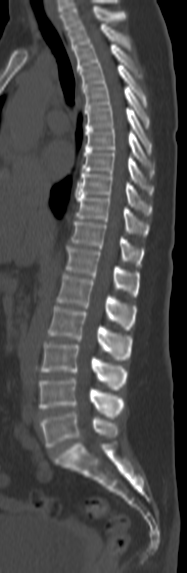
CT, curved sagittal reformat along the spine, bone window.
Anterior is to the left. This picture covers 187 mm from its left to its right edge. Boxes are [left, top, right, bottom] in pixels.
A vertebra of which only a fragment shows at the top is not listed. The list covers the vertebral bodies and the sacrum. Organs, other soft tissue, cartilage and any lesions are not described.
Vertebral bodies, top to bottom:
- C7: [57, 0, 72, 8] (cut by the top edge)
- T1: [62, 11, 79, 27]
- T2: [70, 29, 88, 46]
- T3: [75, 48, 95, 65]
- T4: [81, 67, 103, 86]
- T5: [86, 87, 109, 107]
- T6: [87, 108, 112, 128]
- T7: [87, 132, 114, 149]
- T8: [85, 152, 114, 170]
- T9: [78, 174, 111, 194]
- T10: [78, 197, 109, 218]
- T11: [72, 222, 105, 245]
- T12: [68, 249, 98, 272]
- L1: [59, 276, 91, 305]
- L2: [50, 309, 83, 337]
- L3: [42, 344, 77, 371]
- L4: [40, 381, 74, 407]
- L5: [42, 414, 78, 445]
- Sacrum and coccyx: [53, 441, 159, 563]